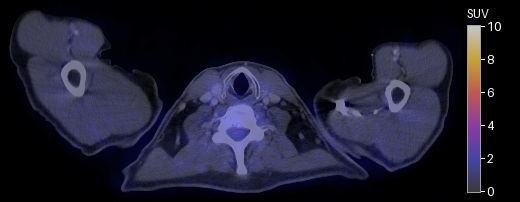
PET/CT with FDG, axial slice; fused image.
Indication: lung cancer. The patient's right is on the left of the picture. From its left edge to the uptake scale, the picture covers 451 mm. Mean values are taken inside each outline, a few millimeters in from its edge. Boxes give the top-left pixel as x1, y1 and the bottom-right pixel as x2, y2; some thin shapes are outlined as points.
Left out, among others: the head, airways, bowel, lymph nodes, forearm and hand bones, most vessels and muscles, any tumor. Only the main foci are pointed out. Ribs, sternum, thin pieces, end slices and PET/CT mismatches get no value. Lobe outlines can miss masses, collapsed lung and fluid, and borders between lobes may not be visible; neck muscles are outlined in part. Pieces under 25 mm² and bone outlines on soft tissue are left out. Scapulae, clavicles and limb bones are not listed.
Lower neck.
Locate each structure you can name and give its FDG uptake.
Left paraspinal muscles (part), x1=247 y1=143 x2=271 y2=168, mean SUV 0.9. The right paraspinal muscles (part) are at x1=204 y1=146 x2=231 y2=168, mean SUV 0.9. Cervical vertebrae (parts of two levels), x1=233 y1=106 x2=251 y2=111 and outline 230,109 239,109 234,110 236,115 251,110 256,126 274,127 266,129 260,139 248,141 242,158 246,172 240,174 236,172 238,163 232,146 212,139 215,133 225,133 233,141 242,141 249,134 248,126 218,129 221,123 218,118 and x1=203 y1=121 x2=212 y2=126, mean SUV 1.5.